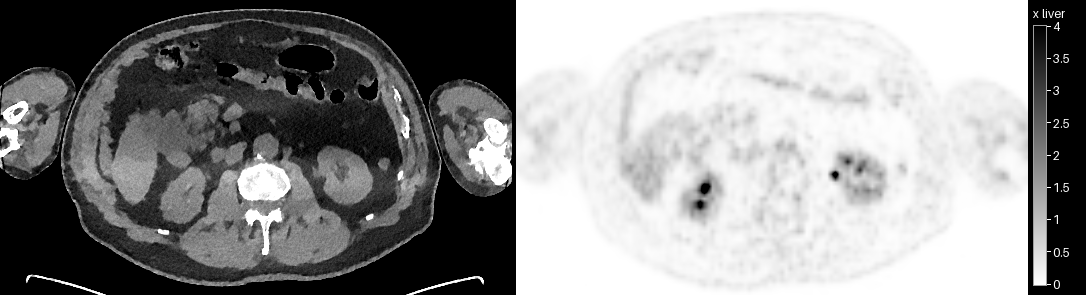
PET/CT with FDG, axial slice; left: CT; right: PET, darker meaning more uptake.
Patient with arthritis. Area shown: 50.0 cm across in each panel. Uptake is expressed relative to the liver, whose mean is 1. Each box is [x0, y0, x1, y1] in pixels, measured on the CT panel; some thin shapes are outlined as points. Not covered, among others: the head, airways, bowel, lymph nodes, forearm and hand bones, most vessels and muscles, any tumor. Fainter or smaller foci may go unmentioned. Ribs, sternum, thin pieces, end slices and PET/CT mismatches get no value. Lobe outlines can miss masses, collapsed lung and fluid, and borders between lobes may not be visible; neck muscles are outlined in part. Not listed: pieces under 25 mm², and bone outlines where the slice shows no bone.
Abdomen.
Gallbladder [141, 114, 158, 133]: mean uptake 0.6 times the liver's. The left kidney is at [318, 147, 372, 203], mean uptake 1.3 times the liver's. Right kidney, [161, 169, 205, 222], mean uptake 1.7 times the liver's. The liver is at [112, 118, 154, 203], mean uptake on this slice 0.9 times the whole liver's mean. Pancreas: [201, 129, 215, 142] and [206, 109, 214, 119]. The stomach is at [278, 43, 334, 71], mean uptake 0.1 times the liver's. Aorta, [253, 134, 278, 159], mean uptake 0.8 times the liver's. The inferior vena cava is at [226, 143, 244, 163], mean uptake 0.8 times the liver's. Left deep back muscles, [272, 218, 347, 263], mean uptake 0.2 times the liver's. The right deep back muscles are at [184, 224, 260, 266], mean uptake 0.2 times the liver's. Left psoas [291, 171, 314, 206]: mean uptake 0.1 times the liver's. Right psoas [209, 175, 236, 214]: mean uptake 0.2 times the liver's. The vertebra is at [236, 167, 291, 200] and outline 275,210 280,212 280,222 275,222 269,227 269,251 264,255 264,233 261,224 257,220 249,223 249,212 268,216. Right rib: [158, 228, 168, 234]. The left ribs are at [401, 116, 408, 137] and [398, 171, 402, 180] and [366, 215, 373, 220].
On PET there is increased uptake at [314, 171, 322, 179], [328, 157, 335, 164] and [340, 162, 348, 172], in or next to the left kidney (brightest of these: peak above 4 times the liver's mean, the top of the scale). Increased uptake in or close to the right kidney lies at [176, 199, 190, 210] and [181, 179, 195, 196]; brightest of these: peak above 4 times the liver's mean, the top of the scale.